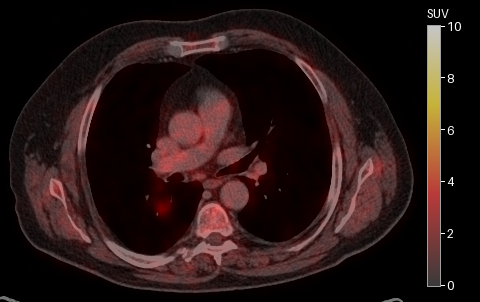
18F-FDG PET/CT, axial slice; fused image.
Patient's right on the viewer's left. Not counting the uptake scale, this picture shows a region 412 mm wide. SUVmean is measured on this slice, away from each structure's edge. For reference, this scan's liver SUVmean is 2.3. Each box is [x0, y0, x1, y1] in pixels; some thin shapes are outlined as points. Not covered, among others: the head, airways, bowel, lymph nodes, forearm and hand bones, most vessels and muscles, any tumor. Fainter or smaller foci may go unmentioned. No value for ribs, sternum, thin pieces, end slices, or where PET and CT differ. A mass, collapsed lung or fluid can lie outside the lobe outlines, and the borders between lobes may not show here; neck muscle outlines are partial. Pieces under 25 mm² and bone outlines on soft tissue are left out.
Chest.
[{"structure": "lower lobe of the left lung", "location": "[238, 143, 331, 241]", "uptake": "mean SUV 0.4, well below the liver"}, {"structure": "lower lobe of the right lung", "location": "[95, 180, 202, 253]", "uptake": "mean SUV 0.4, well below the liver"}, {"structure": "middle lobe of the right lung", "location": "[98, 143, 134, 184]"}, {"structure": "upper lobe of the left lung", "location": "[197, 51, 330, 164]", "uptake": "mean SUV 0.3, well below the liver"}, {"structure": "upper lobe of the right lung", "location": "[86, 63, 188, 199]", "uptake": "mean SUV 0.3, well below the liver"}, {"structure": "aorta", "location": "[169, 111, 200, 142] and [220, 180, 248, 208]", "uptake": "mean SUV 1.7, below the liver"}, {"structure": "pulmonary artery", "location": "outline 201,89 216,91 229,106 228,121 219,144 211,156 196,167 158,173 154,168 158,159 196,145 203,139 198,98 and [257, 163, 266, 175]", "uptake": "mean SUV 1.8, below the liver"}, {"structure": "left paraspinal muscles", "location": "[223, 253, 263, 268]", "uptake": "mean SUV 1.1"}, {"structure": "right paraspinal muscles", "location": "[174, 256, 213, 275]", "uptake": "mean SUV 1.2"}, {"structure": "left scapula", "location": "outline 368,159 371,160 372,171 359,187 353,211 337,230 356,192 359,171"}, {"structure": "right scapula", "location": "outline 51,179 61,184 68,214 88,240 84,239 73,226 62,201 51,193"}, {"structure": "sternum", "location": "[178, 37, 219, 55]"}, {"structure": "vertebrae (parts of two levels)", "location": "[198, 203, 231, 238] and [183, 242, 237, 261] and [214, 256, 220, 264]", "uptake": "mean SUV 2.4"}, {"structure": "right ribs", "location": "outline 100,88 89,120 85,150 78,155 78,139 84,112 93,94 and outline 107,242 140,256 174,258 163,264 143,267 121,258"}, {"structure": "left ribs", "location": "outline 297,59 313,71 325,91 326,102 321,101 320,94 298,65 and outline 337,148 340,154 340,184 333,210 310,241 297,250 287,250 310,239 326,218 332,160"}]